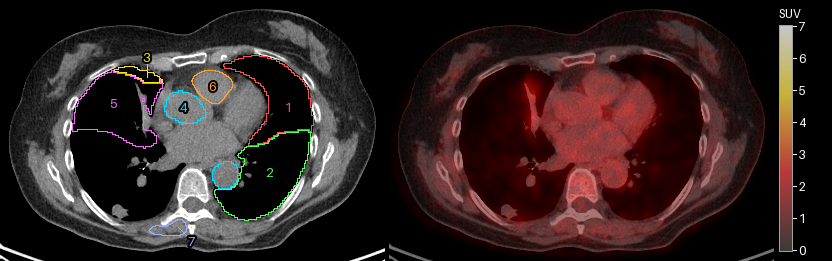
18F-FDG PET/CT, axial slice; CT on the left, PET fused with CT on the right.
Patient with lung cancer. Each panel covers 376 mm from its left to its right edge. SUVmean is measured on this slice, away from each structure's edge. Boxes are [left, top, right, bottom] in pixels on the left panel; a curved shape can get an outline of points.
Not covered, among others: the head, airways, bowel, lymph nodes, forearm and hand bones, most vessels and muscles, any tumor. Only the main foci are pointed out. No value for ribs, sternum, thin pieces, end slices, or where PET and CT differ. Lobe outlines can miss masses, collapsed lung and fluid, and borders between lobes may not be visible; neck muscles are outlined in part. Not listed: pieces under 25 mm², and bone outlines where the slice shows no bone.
Chest.
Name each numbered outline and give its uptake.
1: upper lobe of the left lung, mean SUV 0.5
2: lower lobe of the left lung
3: upper lobe of the right lung
4: aorta, mean SUV 1.8
5: middle lobe of the right lung
6: right ventricle, mean SUV 1.6
7: right paraspinal muscles, mean SUV 1.3
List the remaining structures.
Lower lobe of the right lung: [71, 130, 183, 220]
Heart muscle: [218, 82, 265, 135]; mean SUV 1.7
Left atrium: [169, 123, 234, 160]; mean SUV 1.8
Right atrium: [153, 91, 165, 122]
Left ventricle: [240, 105, 245, 114]
Left paraspinal muscles: [197, 221, 236, 237]; mean SUV 1.4
Left scapula: [313, 144, 333, 186]
Right scapula: [48, 163, 72, 200]
Sternum: [171, 52, 207, 66]
Vertebrae (parts of two levels): [161, 169, 214, 224] and [189, 224, 193, 232]; mean SUV 2.1
Right ribs: [88, 65, 113, 80] and [68, 98, 76, 111] and [63, 122, 71, 137] and [66, 152, 73, 171] and [83, 192, 120, 225]
Left ribs: [258, 50, 285, 61] and [303, 75, 314, 89] and [312, 105, 320, 122] and [310, 137, 317, 157] and [270, 182, 302, 220]